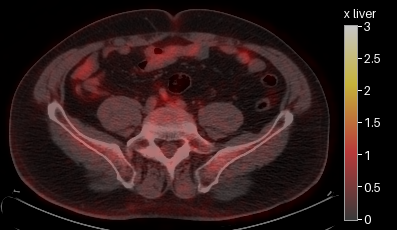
18F-FDG PET/CT, axial view; fused image.
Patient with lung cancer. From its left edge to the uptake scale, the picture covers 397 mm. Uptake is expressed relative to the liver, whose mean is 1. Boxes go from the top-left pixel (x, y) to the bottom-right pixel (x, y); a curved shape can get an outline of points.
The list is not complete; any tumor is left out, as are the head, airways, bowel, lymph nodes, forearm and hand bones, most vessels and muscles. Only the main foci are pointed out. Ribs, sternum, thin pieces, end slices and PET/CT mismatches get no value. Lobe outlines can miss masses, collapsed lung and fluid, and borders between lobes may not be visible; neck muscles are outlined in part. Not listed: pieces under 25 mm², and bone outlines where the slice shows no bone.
The slice passes through the pelvis.
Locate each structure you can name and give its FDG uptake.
Left iliac artery: (177, 100) to (186, 107). The right iliac artery is at (147, 96) to (156, 105). The left iliac vein is at (167, 103) to (178, 108). Right iliac vein at (144, 104) to (153, 112). Left deep back muscles (175, 164) to (194, 196): mean uptake 0.3 times the liver's. Right deep back muscles (137, 162) to (165, 195): mean uptake 0.3 times the liver's. The left gluteus maximus is at (219, 179) to (250, 196). The right gluteus maximus is at (91, 178) to (114, 190). Left gluteus medius outline (282, 131) (287, 132) (287, 142) (270, 162) (241, 176) (226, 175) (232, 165) (261, 148): mean uptake 0.2 times the liver's. The right gluteus medius is at outline (50, 123) (57, 125) (104, 160) (112, 172) (107, 175) (94, 171) (70, 157) (52, 138), mean uptake 0.2 times the liver's. Left psoas (198, 103) to (239, 134): mean uptake 0.3 times the liver's. The left iliacus is at outline (267, 125) (269, 125) (263, 132) (251, 140) (237, 144) (228, 144) (233, 138) (245, 134) (258, 133). Right psoas (99, 97) to (139, 130): mean uptake 0.3 times the liver's. Right iliacus at outline (74, 120) (106, 134) (109, 139) (103, 140) (84, 133) (75, 125). Left ilium outline (283, 111) (291, 114) (291, 121) (286, 127) (252, 151) (229, 163) (207, 191) (199, 191) (195, 174) (198, 168) (222, 149) (261, 138): mean uptake 0.5 times the liver's. The right ilium is at outline (54, 101) (79, 132) (118, 147) (135, 172) (130, 188) (117, 178) (115, 170) (105, 158) (72, 136) (49, 116) (48, 106), mean uptake 0.5 times the liver's. The sacrum is at (204, 144) to (212, 152). The vertebra is at (128, 123) to (206, 175), mean uptake 0.5 times the liver's.